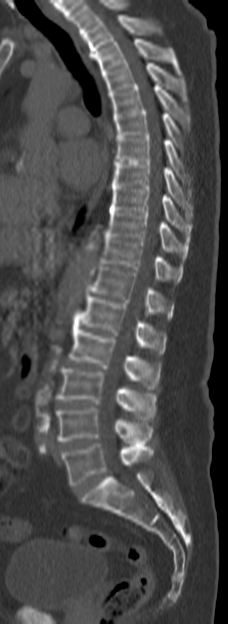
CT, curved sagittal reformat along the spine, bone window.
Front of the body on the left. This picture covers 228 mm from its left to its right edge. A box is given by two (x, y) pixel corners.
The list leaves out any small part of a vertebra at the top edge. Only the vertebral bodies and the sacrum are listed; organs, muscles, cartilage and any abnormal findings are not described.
C7: (56, 0)-(75, 13) (only partly shown). T1: (71, 8)-(97, 30). T2 at (85, 25)-(110, 49). T3: (96, 46)-(122, 70). T4: (105, 68)-(133, 92). T5: (112, 91)-(140, 114). T6: (115, 114)-(146, 134). T7: (117, 138)-(148, 161). T8 at (115, 165)-(150, 185). T9: (113, 189)-(148, 212). The T10 vertebra is at (110, 213)-(146, 238). T11 at (105, 240)-(142, 266). T12: (95, 270)-(134, 298). L1: (76, 297)-(125, 330). The L2 vertebra is at (70, 330)-(113, 364). L3 at (60, 369)-(103, 400). L4: (59, 408)-(98, 440). L5: (65, 445)-(104, 483). Sacrum and coccyx: (81, 471)-(190, 605).